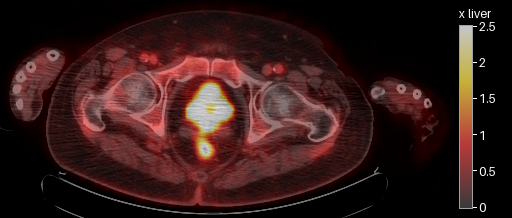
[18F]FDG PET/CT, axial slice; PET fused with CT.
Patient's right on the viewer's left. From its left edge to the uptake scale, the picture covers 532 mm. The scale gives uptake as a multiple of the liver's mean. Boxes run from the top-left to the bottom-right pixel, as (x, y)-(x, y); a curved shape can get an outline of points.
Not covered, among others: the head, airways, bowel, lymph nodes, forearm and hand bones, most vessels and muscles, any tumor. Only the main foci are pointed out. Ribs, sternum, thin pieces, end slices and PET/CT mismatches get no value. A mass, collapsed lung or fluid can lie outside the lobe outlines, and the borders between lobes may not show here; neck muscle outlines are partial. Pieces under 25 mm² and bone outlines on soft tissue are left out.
Pelvis.
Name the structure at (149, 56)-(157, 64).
Right femoral vein.
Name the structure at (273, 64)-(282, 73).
Left femoral artery.
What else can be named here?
Left gluteus maximus: (218, 146)-(325, 188); about 0.4 x liver
Right femur: (81, 72)-(155, 130); about 0.3 x liver
Left femoral vein: (262, 65)-(272, 74)
Right acetabulum, ischium and pubis: outline (189, 57) (206, 59) (208, 69) (184, 81) (172, 81) (168, 85) (162, 137) (130, 114) (157, 103) (160, 99) (160, 88) (145, 73) (147, 71) (171, 69); about 0.8 x liver
Left femur: (260, 84)-(337, 141); about 0.2 x liver
Right gluteus maximus: (88, 132)-(181, 182); about 0.4 x liver
Right iliopsoas muscle: (115, 57)-(136, 70); about 0.4 x liver
Right femoral artery: (140, 54)-(147, 61)
Left iliopsoas muscle: (288, 71)-(308, 94); about 0.3 x liver
Left acetabulum, ischium and pubis: outline (216, 59) (233, 60) (249, 77) (269, 82) (256, 95) (254, 102) (257, 109) (279, 121) (280, 127) (256, 141) (247, 141) (251, 122) (249, 88) (246, 84) (233, 87) (223, 78) (211, 74) (212, 62); about 0.6 x liver
Bladder: (196, 81)-(220, 103) and (189, 108)-(207, 120); peak above the display maximum of 2.5 x liver
On PET there is increased uptake at (187, 84)-(232, 131), in or next to the bladder (peak above the display maximum of 2.5 x liver).
Further areas of uptake in the abdomen or pelvis: (200, 141)-(210, 155); peak above the display maximum of 2.5 x liver.